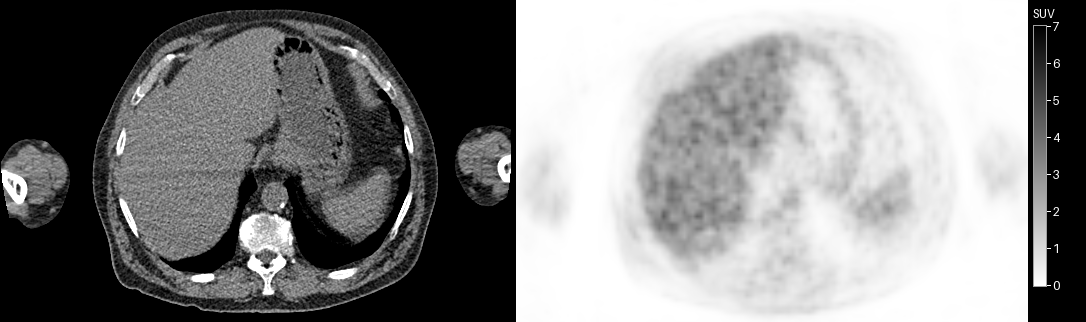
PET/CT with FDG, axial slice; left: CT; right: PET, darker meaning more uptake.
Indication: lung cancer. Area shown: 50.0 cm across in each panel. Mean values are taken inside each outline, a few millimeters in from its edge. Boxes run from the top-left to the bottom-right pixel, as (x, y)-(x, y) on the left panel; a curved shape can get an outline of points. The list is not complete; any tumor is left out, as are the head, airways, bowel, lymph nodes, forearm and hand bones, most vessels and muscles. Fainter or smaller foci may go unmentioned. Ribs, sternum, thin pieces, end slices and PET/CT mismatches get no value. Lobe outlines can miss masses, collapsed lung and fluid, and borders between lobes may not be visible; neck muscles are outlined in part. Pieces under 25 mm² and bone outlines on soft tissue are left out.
Lower chest and upper abdomen.
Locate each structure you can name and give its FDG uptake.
| Structure | Location | Uptake |
|---|---|---|
| liver | (121, 27)-(283, 260) | SUVmean 2.7 |
| left lower lobe | outline (288, 186) (300, 215) (311, 229) (340, 249) (356, 249) (393, 222) (382, 242) (370, 254) (337, 266) (315, 265) (303, 254) (298, 243) (292, 225) (294, 204) and (398, 172)-(410, 209) and (395, 110)-(400, 125) | SUVmean 0.3, well below the liver |
| right lower lobe | outline (240, 212) (230, 259) (211, 271) (175, 268) (178, 261) (196, 258) (215, 247) (220, 249) and (243, 178)-(256, 203) | - |
| spleen | (321, 172)-(390, 237) | SUVmean 1.8, below the liver |
| stomach | (269, 35)-(351, 195) | SUVmean 1.0, well below the liver |
| aorta | (261, 181)-(288, 209) | SUVmean 1.8, below the liver |
| inferior vena cava | (228, 153)-(247, 169) | SUVmean 2.1, below the liver |
| left deep back muscles | (274, 269)-(328, 295) | SUVmean 0.8 |
| right deep back muscles | (203, 270)-(260, 295) | SUVmean 0.9 |
| left humerus | (498, 155)-(511, 181) | SUVmean 0.6 |
| right humerus | (2, 170)-(26, 203) | SUVmean 0.8 |
| vertebrae (parts of two levels) | (240, 213)-(291, 246) and (272, 253)-(285, 263) and (249, 255)-(260, 263) and outline (281, 263) (283, 265) (271, 276) (270, 288) (273, 292) (264, 294) (263, 278) (248, 264) (270, 269) | SUVmean 1.4 |
| right ribs | (132, 86)-(148, 102) and (117, 129)-(125, 152) and (120, 198)-(136, 234) and (191, 273)-(213, 280) | - |
| left ribs | (385, 81)-(394, 94) and (405, 126)-(411, 151) and (392, 192)-(411, 235) and (331, 267)-(356, 277) | - |